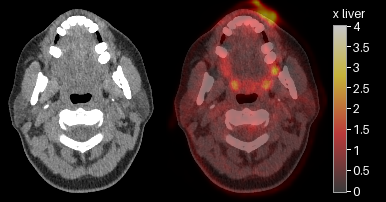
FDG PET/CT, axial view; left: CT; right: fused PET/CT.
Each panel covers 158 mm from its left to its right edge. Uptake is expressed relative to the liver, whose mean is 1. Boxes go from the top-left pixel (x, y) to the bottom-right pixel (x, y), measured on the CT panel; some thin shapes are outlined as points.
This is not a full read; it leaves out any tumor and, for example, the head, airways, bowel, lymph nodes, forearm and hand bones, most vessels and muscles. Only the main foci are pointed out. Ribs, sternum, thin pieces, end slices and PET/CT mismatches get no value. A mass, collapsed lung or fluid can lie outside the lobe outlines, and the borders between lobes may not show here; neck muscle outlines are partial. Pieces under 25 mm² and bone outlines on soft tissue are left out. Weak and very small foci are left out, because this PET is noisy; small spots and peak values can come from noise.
Level of the upper cervical spine.
Cervical vertebrae (parts of two levels), (61, 108) to (101, 124) and (61, 135) to (100, 151), mean uptake 0.7 times the liver's.
There is a focus of increased uptake at the level of the upper neck, over 4 cm in front of the spine (peak uptake 3.1 times the liver's mean), at (84, 0) to (111, 26). Focal uptake at the level of the upper neck, left of the midline, in front of the spine, at (104, 62) to (113, 75): peak uptake 2.8 times the liver's mean. Focal uptake at the level of the upper neck, left of the midline, in front of the spine, at (95, 79) to (105, 89): peak uptake 2.3 times the liver's mean. Focal uptake at the level of the upper neck, right of the midline, in front of the spine, at (64, 80) to (74, 90): peak uptake 2.3 times the liver's mean.